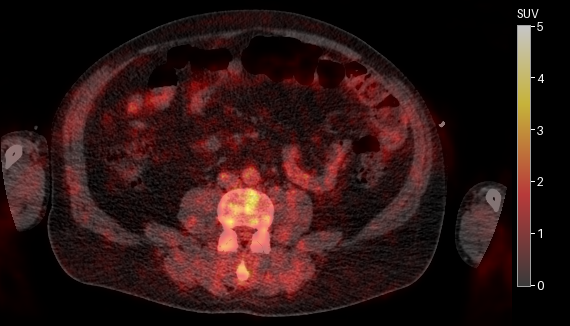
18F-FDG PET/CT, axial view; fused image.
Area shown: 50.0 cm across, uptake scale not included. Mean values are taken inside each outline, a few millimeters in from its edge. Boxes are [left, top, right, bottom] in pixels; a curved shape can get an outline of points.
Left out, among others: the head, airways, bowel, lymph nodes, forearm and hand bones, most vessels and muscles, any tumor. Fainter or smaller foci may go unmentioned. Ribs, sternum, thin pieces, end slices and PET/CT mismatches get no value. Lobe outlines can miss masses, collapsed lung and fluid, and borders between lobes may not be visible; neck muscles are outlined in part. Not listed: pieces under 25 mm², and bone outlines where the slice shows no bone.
Abdomen.
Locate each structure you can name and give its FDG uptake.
| Structure | Location | Uptake |
|---|---|---|
| aorta | [241, 168, 259, 184] | SUVmean 1.9 |
| inferior vena cava | [217, 172, 237, 187] | SUVmean 1.4 |
| left deep back muscles | [252, 247, 310, 292] | SUVmean 1.2 |
| right deep back muscles | [167, 245, 236, 292] | SUVmean 1.1 |
| left psoas | [271, 188, 310, 235] | SUVmean 1.0 |
| right psoas | [180, 188, 219, 231] | SUVmean 0.8 |
| vertebrae (parts of two levels) | [217, 188, 273, 252] and [224, 239, 237, 251] and [251, 241, 262, 251] and [237, 264, 247, 278] | SUVmean 2.3 |